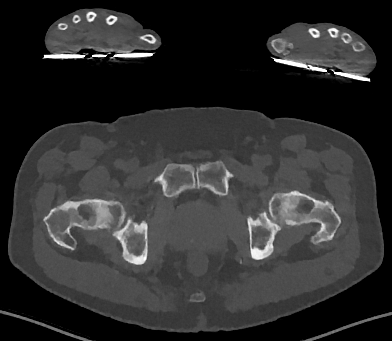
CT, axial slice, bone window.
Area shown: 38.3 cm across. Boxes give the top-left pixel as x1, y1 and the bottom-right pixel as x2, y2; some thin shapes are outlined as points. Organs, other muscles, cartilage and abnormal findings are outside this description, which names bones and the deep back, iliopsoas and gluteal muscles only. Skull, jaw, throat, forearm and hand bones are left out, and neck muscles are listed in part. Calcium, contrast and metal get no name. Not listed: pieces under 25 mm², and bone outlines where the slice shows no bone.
The slice passes through the pelvis.
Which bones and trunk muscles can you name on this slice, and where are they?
Left ischium: x1=247 y1=215 x2=280 y2=260. Left pubic bone at x1=197 y1=159 x2=231 y2=197. The right ischium is at x1=114 y1=221 x2=147 y2=266. The right pubic bone is at x1=157 y1=162 x2=194 y2=198. Coccyx or lowest sacrum at x1=191 y1=293 x2=203 y2=301. Left femur: x1=269 y1=190 x2=342 y2=244. The right femur is at x1=43 y1=198 x2=125 y2=249. Left gluteus maximus: x1=225 y1=236 x2=356 y2=309. Right gluteus maximus: outline 39,246 52,249 66,259 104,266 155,286 169,294 172,307 169,310 148,309 59,281 40,264 37,258. Left iliopsoas: x1=279 y1=159 x2=312 y2=188. The right iliopsoas is at x1=82 y1=166 x2=110 y2=190.